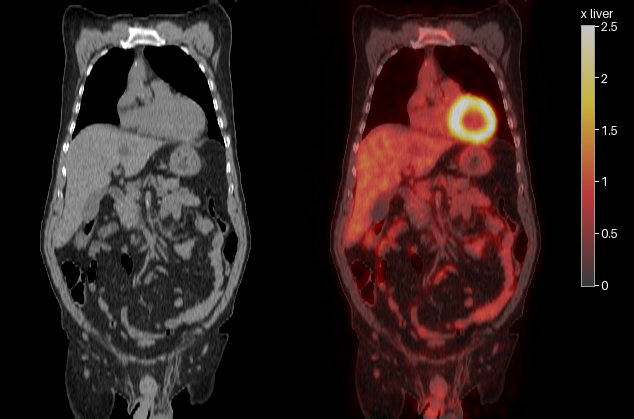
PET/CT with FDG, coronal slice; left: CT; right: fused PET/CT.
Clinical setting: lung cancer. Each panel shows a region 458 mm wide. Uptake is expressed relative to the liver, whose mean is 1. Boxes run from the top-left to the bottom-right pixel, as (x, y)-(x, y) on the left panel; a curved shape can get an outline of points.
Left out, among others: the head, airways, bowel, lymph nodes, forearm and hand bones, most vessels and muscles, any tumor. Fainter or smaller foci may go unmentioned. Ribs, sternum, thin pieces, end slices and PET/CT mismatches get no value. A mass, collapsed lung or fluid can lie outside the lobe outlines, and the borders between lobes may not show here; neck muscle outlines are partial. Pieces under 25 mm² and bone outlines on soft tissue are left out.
The plane lies in the middle of the trunk.
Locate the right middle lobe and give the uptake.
At (74, 88)-(123, 133); mean uptake 0.2 times the liver's.
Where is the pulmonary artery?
At (151, 81)-(166, 90).
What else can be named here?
Sternum: (126, 28)-(160, 46)
Myocardium: (160, 97)-(205, 140); over 2.5 x liver, where the scale ends
Stomach: (169, 144)-(200, 174); mean uptake 0.6 times the liver's
Left ventricle: (170, 103)-(200, 137); mean uptake 1.2 times the liver's
Right upper lobe: (84, 50)-(132, 93); mean uptake 0.2 times the liver's
Pancreas: (115, 191)-(138, 227) and (157, 178)-(178, 196) and (132, 184)-(138, 190); mean uptake 0.7 times the liver's
Right ribs: (87, 66)-(91, 74) and (79, 88)-(83, 96) and (76, 103)-(79, 112) and (70, 125)-(74, 133) and (63, 144)-(67, 152) and (62, 166)-(65, 174)
Aorta: (128, 63)-(148, 96); mean uptake 0.7 times the liver's
Gallbladder: (82, 188)-(106, 221); mean uptake 0.3 times the liver's
Left ribs: (181, 47)-(187, 52) and (199, 63)-(204, 71) and (208, 81)-(212, 90) and (213, 100)-(217, 108) and (218, 119)-(222, 127) and (224, 138)-(229, 146) and (227, 163)-(229, 171)
Right ventricle: (137, 88)-(172, 137); mean uptake 0.9 times the liver's
Left upper lobe: outline (146, 47) (177, 47) (178, 50) (193, 59) (193, 62) (196, 63) (207, 81) (221, 140) (218, 137) (210, 137) (208, 133) (210, 116) (205, 103) (198, 99) (197, 96) (191, 96) (190, 93) (182, 93) (181, 90) (177, 90) (174, 87) (173, 83) (169, 83) (168, 80) (161, 77) (149, 62) (148, 56) (145, 55) (144, 50); mean uptake 0.2 times the liver's
Portal and splenic vein: (127, 184)-(140, 196) and (112, 169)-(119, 174) and (158, 191)-(161, 196)
Right atrium: (116, 88)-(138, 130); mean uptake 0.8 times the liver's
Liver: outline (88, 125) (108, 125) (109, 128) (114, 128) (115, 131) (124, 131) (125, 134) (138, 134) (139, 138) (153, 138) (154, 141) (162, 141) (162, 146) (158, 146) (148, 156) (143, 168) (137, 174) (125, 177) (125, 169) (122, 168) (120, 162) (116, 168) (111, 168) (108, 172) (110, 180) (106, 187) (101, 187) (100, 190) (90, 193) (85, 200) (83, 212) (81, 213) (83, 218) (77, 230) (73, 231) (71, 237) (63, 246) (55, 246) (52, 235) (62, 218) (65, 208) (67, 153) (76, 134) (83, 131); here 1.0 times the whole liver's mean